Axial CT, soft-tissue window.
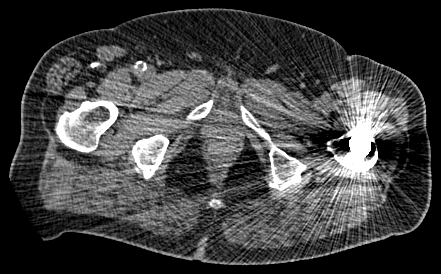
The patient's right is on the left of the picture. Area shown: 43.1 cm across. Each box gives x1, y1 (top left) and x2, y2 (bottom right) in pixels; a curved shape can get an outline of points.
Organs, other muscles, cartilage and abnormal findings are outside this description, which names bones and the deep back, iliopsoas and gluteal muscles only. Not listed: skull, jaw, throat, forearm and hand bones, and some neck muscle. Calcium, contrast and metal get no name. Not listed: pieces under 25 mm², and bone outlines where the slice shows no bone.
The slice passes through the pelvis.
| Structure | Location |
|---|---|
| left inferior pubic (ischiopubic) ramus and ischium | outline 241,105 279,150 304,165 298,183 281,192 270,186 271,162 267,145 245,123 239,109 |
| right ischium | x1=133 y1=134 x2=169 y2=178 |
| right inferior pubic (ischiopubic) ramus | x1=187 y1=101 x2=212 y2=123 |
| coccyx or lowest sacrum | x1=210 y1=201 x2=218 y2=206 |
| left femur | x1=334 y1=126 x2=377 y2=173 |
| right femur | x1=56 y1=100 x2=117 y2=151 |
| left gluteus maximus | x1=227 y1=190 x2=370 y2=246 |
| right gluteus maximus | x1=44 y1=156 x2=195 y2=233 |
| right iliopsoas | x1=100 y1=68 x2=130 y2=98 |